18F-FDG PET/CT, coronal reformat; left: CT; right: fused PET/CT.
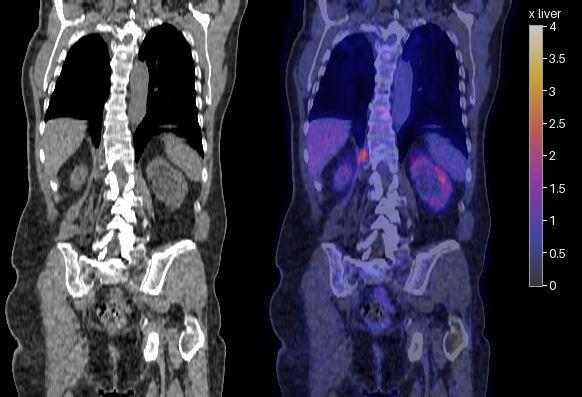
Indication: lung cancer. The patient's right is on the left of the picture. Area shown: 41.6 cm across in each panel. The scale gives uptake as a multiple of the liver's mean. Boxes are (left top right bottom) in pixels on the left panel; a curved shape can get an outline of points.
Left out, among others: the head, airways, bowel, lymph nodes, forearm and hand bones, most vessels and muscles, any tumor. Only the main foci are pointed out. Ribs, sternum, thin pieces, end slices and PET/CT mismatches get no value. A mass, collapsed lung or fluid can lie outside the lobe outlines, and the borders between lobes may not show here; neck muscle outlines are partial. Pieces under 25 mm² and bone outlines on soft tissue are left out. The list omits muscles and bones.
The plane lies in the back part of the trunk.
Left kidney (146 156 186 205): mean uptake 1.0 times the liver's. Right kidney at (70 166 86 190). Liver (44 119 85 177): here 1.1 times the whole liver's mean. The left lower lobe is at (134 28 203 162), mean uptake 0.4 times the liver's. Right lower lobe (45 38 109 146): mean uptake 0.4 times the liver's. Left upper lobe: outline 159,25 172,25 172,27 173,28 176,28 176,30 177,31 179,31 179,33 180,34 182,34 182,37 183,38 184,38 184,40 185,41 185,43 186,44 188,44 188,46 189,47 189,52 189,50 188,49 185,49 185,47 184,46 183,46 183,44 182,43 180,43 180,41 179,40 177,40 177,38 176,37 176,34 175,33 170,33 170,31 169,30 166,30 166,28 165,27 159,27. Right upper lobe at (85 34 104 46). Spleen (163 134 201 180): mean uptake 0.8 times the liver's. Aorta, (127 63 148 124), mean uptake 0.8 times the liver's.
Increased uptake in or close to the left kidney lies at (177 178 179 183); peak uptake 2.5 times the liver's mean.
A focus of increased uptake lies in the lower chest or upper abdomen, right of the midline, next to the spine, at (95 150 102 158); peak uptake 2.5 times the liver's mean.